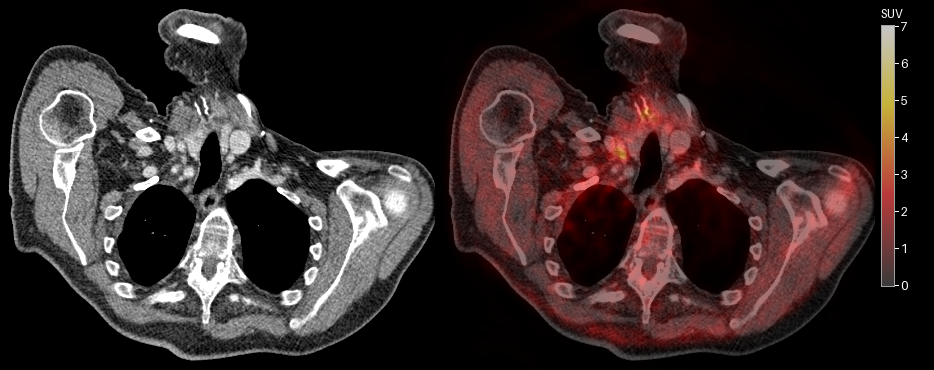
FDG PET/CT, axial slice; CT on the left, PET fused with CT on the right.
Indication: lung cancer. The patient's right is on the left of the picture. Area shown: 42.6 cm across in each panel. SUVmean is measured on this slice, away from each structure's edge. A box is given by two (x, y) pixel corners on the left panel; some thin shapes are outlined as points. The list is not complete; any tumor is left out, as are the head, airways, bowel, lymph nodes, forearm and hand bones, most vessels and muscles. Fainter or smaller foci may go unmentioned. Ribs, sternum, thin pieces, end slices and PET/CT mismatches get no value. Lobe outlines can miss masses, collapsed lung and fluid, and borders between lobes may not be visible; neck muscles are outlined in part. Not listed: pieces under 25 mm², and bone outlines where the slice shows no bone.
Thoracic level.
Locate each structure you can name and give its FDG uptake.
Outlined structures:
Left lower lobe: (252, 278)-(288, 291)
Left upper lobe: (228, 179)-(308, 283); SUVmean about 0.3
Right upper lobe: (119, 185)-(194, 283); SUVmean about 0.4
Left deep back muscles: (213, 293)-(241, 323); SUVmean about 0.8
Right deep back muscles: (172, 290)-(200, 318); SUVmean about 0.6
Left clavicle: (317, 159)-(348, 175); SUVmean about 0.2
Right clavicle: (136, 128)-(159, 141)
Left humerus: (379, 182)-(410, 215); SUVmean about 1.7
Right humerus: (39, 90)-(96, 147); SUVmean about 0.5
Left scapula: outline (348, 179) (378, 197) (387, 222) (347, 266) (339, 285) (312, 317) (315, 321) (296, 328) (293, 319) (302, 320) (307, 316) (333, 283) (345, 260) (353, 228) (337, 190) and (389, 166)-(411, 187); SUVmean about 1.0
Right scapula: outline (81, 142) (65, 221) (84, 253) (84, 263) (64, 225) (65, 196) (55, 186) (53, 178) (55, 151); SUVmean about 0.8
Vertebrae (parts of four levels): (202, 208)-(232, 232) and (196, 228)-(231, 257) and outline (198, 258) (201, 261) (200, 274) (207, 281) (216, 274) (221, 262) (224, 269) (234, 276) (234, 280) (222, 284) (212, 298) (206, 323) (202, 321) (204, 304) (201, 296) (187, 280) and (173, 292)-(183, 300) and (230, 295)-(237, 300); SUVmean about 1.3
Right ribs: (135, 176)-(157, 189) and (105, 207)-(121, 218) and (105, 238)-(114, 252) and (107, 261)-(118, 275) and (116, 282)-(132, 297) and (151, 292)-(170, 301)
Left ribs: (278, 188)-(298, 203) and (309, 216)-(320, 229) and (310, 244)-(320, 258) and (304, 267)-(317, 284) and (233, 269)-(243, 275) and (282, 290)-(300, 304)